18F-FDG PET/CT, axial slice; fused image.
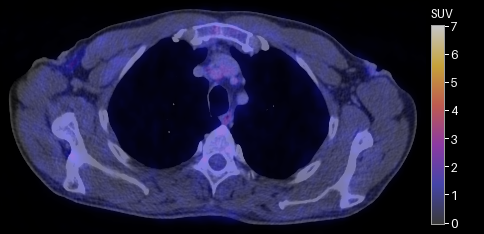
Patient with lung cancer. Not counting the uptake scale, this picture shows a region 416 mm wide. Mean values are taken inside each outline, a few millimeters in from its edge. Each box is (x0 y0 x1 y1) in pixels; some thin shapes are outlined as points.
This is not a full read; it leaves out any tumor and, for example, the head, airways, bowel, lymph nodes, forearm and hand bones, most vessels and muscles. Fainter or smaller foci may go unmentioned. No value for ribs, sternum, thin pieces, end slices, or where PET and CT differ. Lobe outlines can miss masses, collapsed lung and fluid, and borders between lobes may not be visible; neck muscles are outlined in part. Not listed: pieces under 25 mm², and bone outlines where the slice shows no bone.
Chest.
Left upper lobe, (231 50 328 177), SUVmean 0.3. Right upper lobe, (109 41 219 167), SUVmean 0.3. Left deep back muscles (218 178 250 201): SUVmean 0.8. The right deep back muscles are at (175 173 208 200), SUVmean 0.8. Left scapula outline 362,130 367,130 373,141 358,154 349,187 351,192 363,196 359,202 342,207 339,193 330,188 315,201 281,207 280,203 285,200 313,199 332,186 346,167 353,139: SUVmean 1.0. The right scapula is at outline 67,112 74,115 88,152 105,167 134,178 146,192 132,182 89,164 83,164 78,171 84,192 64,187 65,165 71,146 53,133 52,122, SUVmean 1.1. The sternum is at (193 23 250 47). Vertebrae (parts of two levels) (211 127 228 133) and outline 218,130 230,133 234,164 248,173 248,178 241,173 232,173 212,192 211,182 201,170 185,168 202,160 206,139: SUVmean 1.3. Right ribs: (172 31 181 41) and (120 47 144 78) and (100 110 108 130) and (109 142 131 167) and (197 144 201 153). Left ribs at (260 37 268 50) and (297 57 318 84) and (328 117 336 138) and (235 146 244 161) and (289 162 319 183).